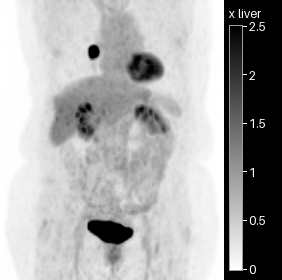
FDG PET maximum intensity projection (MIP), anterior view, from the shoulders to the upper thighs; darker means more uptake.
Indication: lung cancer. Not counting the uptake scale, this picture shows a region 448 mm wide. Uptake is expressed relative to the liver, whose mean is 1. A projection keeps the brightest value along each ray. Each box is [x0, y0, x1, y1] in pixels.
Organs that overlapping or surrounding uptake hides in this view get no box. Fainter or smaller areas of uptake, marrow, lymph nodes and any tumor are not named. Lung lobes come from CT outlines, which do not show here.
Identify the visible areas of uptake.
[{"structure": "heart", "location": "[96, 44, 163, 85]", "uptake": "peak above 2.5 times the liver's mean, the top of the scale"}, {"structure": "liver", "location": "[51, 77, 146, 153]", "uptake": "projected value about 1.1 x the liver's mean"}, {"structure": "spleen", "location": "[140, 92, 178, 123]", "uptake": "projected value about 0.7 x the liver's mean"}, {"structure": "right kidney", "location": "[70, 99, 99, 143]", "uptake": "peak above 2.5 times the liver's mean, the top of the scale"}, {"structure": "left kidney", "location": "[128, 102, 168, 150]", "uptake": "peak above 2.5 times the liver's mean, the top of the scale"}, {"structure": "urinary bladder", "location": "[86, 219, 134, 245]", "uptake": "peak above 2.5 times the liver's mean, the top of the scale"}]
Focal uptake in the right lung field, in or next to the right lower lobe, at [87, 44, 100, 60]: peak above 2.5 times the liver's mean, the top of the scale.